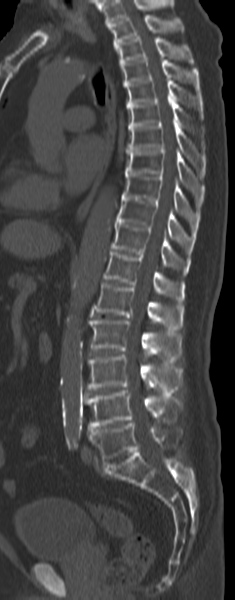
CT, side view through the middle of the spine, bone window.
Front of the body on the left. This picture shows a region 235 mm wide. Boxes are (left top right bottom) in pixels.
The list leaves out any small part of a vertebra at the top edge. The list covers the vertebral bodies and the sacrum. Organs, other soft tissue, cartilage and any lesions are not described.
The vertebral bodies shown are:
T1: (103 1 124 21) (only partly shown)
T2: (111 21 134 41)
T3: (120 41 141 59)
T4: (123 60 147 80)
T5: (128 81 155 103)
T6: (131 103 160 125)
T7: (132 126 163 149)
T8: (129 153 163 173)
T9: (126 176 161 200)
T10: (118 199 157 224)
T11: (114 224 149 252)
T12: (105 254 140 281)
L1: (96 285 133 314)
L2: (93 320 128 347)
L3: (92 357 127 386)
L4: (91 390 131 423)
L5: (90 425 134 458)
Sacrum and coccyx: (105 447 197 590)